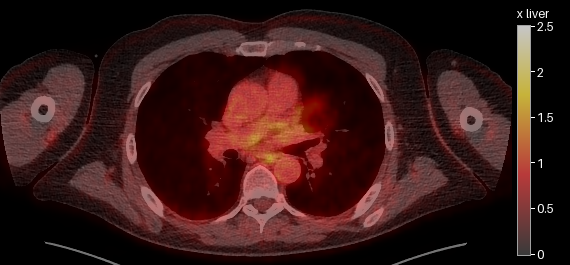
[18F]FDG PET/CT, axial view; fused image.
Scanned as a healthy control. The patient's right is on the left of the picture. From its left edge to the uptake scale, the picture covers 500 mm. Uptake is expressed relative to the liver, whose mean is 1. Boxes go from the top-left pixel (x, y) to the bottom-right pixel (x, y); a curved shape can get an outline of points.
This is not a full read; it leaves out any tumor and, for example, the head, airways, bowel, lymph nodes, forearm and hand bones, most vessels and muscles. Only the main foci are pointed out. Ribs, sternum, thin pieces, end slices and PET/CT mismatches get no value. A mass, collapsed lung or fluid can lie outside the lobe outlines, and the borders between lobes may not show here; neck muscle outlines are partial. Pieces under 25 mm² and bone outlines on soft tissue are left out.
The slice passes through the chest.
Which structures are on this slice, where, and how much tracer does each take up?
| Structure | Location | Uptake |
|---|---|---|
| lower lobe of the left lung | (287, 159) to (378, 215) | about 0.3 x liver |
| lower lobe of the right lung | (143, 156) to (244, 220) | about 0.3 x liver |
| upper lobe of the left lung | (265, 52) to (384, 166) | about 0.3 x liver |
| upper lobe of the right lung | (136, 53) to (263, 169) | about 0.2 x liver |
| aorta | (229, 82) to (264, 118) and (275, 156) to (300, 183) | about 0.9 x liver |
| pulmonary artery | outline (275, 76) (287, 77) (296, 85) (293, 104) (271, 119) (256, 141) (219, 152) (212, 150) (215, 137) (264, 118) (268, 112) (269, 83) and (314, 154) to (322, 165) | about 0.9 x liver |
| left paraspinal muscles | (266, 217) to (303, 238) | about 0.4 x liver |
| right paraspinal muscles | (220, 217) to (257, 239) | about 0.5 x liver |
| left humerus | (460, 107) to (482, 131) | about 0.2 x liver |
| right humerus | (31, 96) to (55, 121) | about 0.2 x liver |
| left scapula | (364, 208) to (382, 226) | - |
| sternum | (239, 41) to (269, 55) | - |
| vertebrae (parts of two levels) | (243, 165) to (277, 198) and (268, 203) to (279, 212) and (244, 205) to (256, 212) and (243, 207) to (282, 232) | about 0.6 x liver |
| right ribs | (135, 82) to (150, 105) and (126, 134) to (136, 162) and (141, 188) to (162, 216) and (215, 196) to (246, 222) | - |
| left ribs | (366, 74) to (382, 99) and (385, 122) to (393, 149) and outline (377, 183) (380, 185) (379, 190) (370, 206) (360, 215) (352, 218) (360, 200) and (278, 194) to (304, 217) | - |